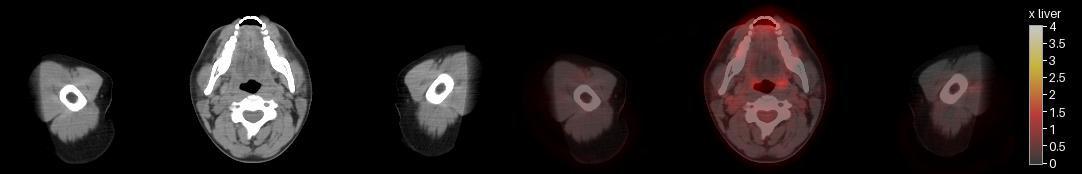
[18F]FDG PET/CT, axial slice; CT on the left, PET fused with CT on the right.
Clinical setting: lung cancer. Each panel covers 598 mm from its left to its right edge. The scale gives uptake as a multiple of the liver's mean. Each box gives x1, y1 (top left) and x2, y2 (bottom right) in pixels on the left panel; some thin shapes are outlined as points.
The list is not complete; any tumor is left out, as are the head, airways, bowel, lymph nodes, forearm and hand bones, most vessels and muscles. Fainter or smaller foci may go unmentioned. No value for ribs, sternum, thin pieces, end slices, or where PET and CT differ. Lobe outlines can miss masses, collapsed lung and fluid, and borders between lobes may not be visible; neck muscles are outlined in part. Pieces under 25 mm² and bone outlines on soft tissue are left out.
Level of the upper cervical spine.
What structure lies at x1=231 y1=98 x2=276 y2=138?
Cervical vertebra.
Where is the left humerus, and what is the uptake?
At x1=426 y1=74 x2=453 y2=103; about 0.3 x liver.
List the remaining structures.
Right humerus: x1=60 y1=85 x2=85 y2=111; about 0.3 x liver
There is a focus of increased uptake at the level of the upper neck, left of the midline, in front of the spine (up to 1.5 x liver), at x1=265 y1=81 x2=270 y2=84.